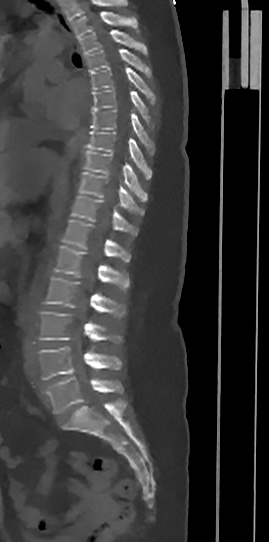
CT, side view through the middle of the spine, bone window.
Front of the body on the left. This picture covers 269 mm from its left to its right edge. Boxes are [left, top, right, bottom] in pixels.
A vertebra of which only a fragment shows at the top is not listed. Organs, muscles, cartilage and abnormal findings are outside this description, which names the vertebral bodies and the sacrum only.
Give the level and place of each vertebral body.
[{"structure": "T1", "location": "[65, 2, 80, 15]"}, {"structure": "T2", "location": "[73, 17, 88, 33]"}, {"structure": "T3", "location": "[81, 33, 98, 49]"}, {"structure": "T4", "location": "[88, 50, 106, 67]"}, {"structure": "T5", "location": "[91, 68, 112, 85]"}, {"structure": "T6", "location": "[94, 88, 115, 107]"}, {"structure": "T7", "location": "[93, 110, 116, 127]"}, {"structure": "T8", "location": "[90, 130, 114, 149]"}, {"structure": "T9", "location": "[87, 150, 111, 170]"}, {"structure": "T10", "location": "[81, 170, 106, 193]"}, {"structure": "T11", "location": "[73, 194, 99, 217]"}, {"structure": "T12", "location": "[65, 218, 90, 244]"}, {"structure": "L1", "location": "[57, 246, 81, 273]"}, {"structure": "L2", "location": "[48, 276, 77, 304]"}, {"structure": "L3", "location": "[42, 310, 69, 337]"}, {"structure": "L4", "location": "[40, 346, 72, 377]"}, {"structure": "L5", "location": "[48, 378, 81, 411]"}, {"structure": "sacrum and coccyx", "location": "[62, 402, 154, 505]"}]